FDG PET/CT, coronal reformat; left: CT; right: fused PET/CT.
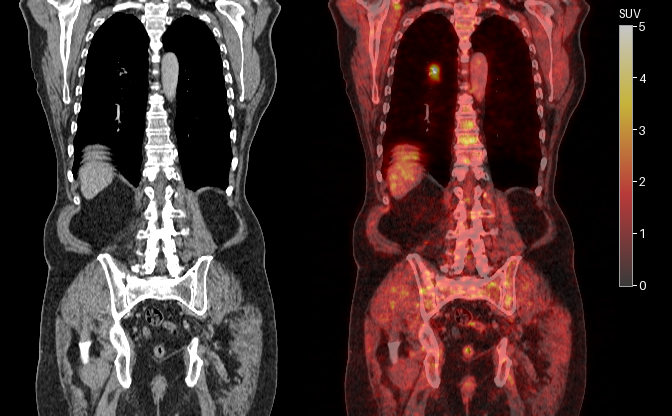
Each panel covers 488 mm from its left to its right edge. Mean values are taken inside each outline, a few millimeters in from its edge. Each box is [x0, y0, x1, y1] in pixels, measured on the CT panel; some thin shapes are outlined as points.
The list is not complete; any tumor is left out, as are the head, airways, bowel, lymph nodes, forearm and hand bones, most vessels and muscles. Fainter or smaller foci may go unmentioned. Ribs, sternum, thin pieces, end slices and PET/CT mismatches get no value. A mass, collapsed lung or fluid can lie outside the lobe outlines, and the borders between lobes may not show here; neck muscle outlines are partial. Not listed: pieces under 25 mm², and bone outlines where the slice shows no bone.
The plane lies in the back part of the trunk.
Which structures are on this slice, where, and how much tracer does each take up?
| Structure | Location | Uptake |
|---|---|---|
| liver | [77, 161, 112, 200] | SUVmean 2.1 |
| left lower lobe | [174, 62, 231, 188] | SUVmean 0.3, well below the liver |
| right lower lobe | [72, 67, 147, 185] | SUVmean 0.4, well below the liver |
| left upper lobe | [163, 15, 220, 63] | SUVmean 0.4, well below the liver |
| right upper lobe | [84, 13, 148, 80] | SUVmean 0.4, well below the liver |
| aorta | [161, 52, 178, 102] | SUVmean 1.6, below the liver |
| left deep back muscles | [181, 249, 189, 256] | - |
| left gluteus maximus | [223, 315, 261, 415] | SUVmean 1.2 |
| right gluteus maximus | [60, 330, 68, 349] and [75, 395, 82, 411] | - |
| left gluteus medius | [208, 262, 238, 323] | SUVmean 1.4 |
| right gluteus medius | [62, 260, 104, 333] | SUVmean 1.6 |
| left ilium | [189, 255, 212, 314] | SUVmean 2.0 |
| left hip bone | [185, 337, 202, 387] | SUVmean 1.5 |
| right hip bone | outline 99,253 107,253 116,269 123,274 120,280 125,289 125,304 128,310 118,320 118,323 125,335 129,350 127,370 130,381 128,387 121,385 116,374 114,364 116,352 110,344 109,338 109,330 114,321 112,318 112,302 110,301 110,289 103,268 96,258 | SUVmean 1.7 |
| sacrum | [126, 268, 193, 308] | SUVmean 1.8 |
| right femur | [79, 341, 89, 363] | - |
| left humerus | [243, 0, 247, 3] | - |
| right humerus | [48, 0, 72, 12] | SUVmean 0.8 |
| left scapula | outline 215,0 234,0 235,2 239,2 244,11 241,19 243,86 242,100 240,100 240,96 242,93 242,86 240,81 240,69 242,61 240,39 231,22 222,12 218,10 215,5 and [253, 0, 258, 1] | SUVmean 1.3 |
| right scapula | outline 73,0 89,1 88,3 80,4 70,32 69,53 65,67 65,81 69,100 64,102 59,13 70,7 | SUVmean 1.5 |
| vertebrae (parts of 16 levels) | [145, 4, 167, 18] and [145, 19, 164, 33] and [148, 32, 160, 46] and [152, 45, 159, 51] and [152, 56, 158, 59] and [152, 60, 158, 61] and [150, 96, 161, 98] and [147, 101, 164, 113] and [146, 116, 169, 130] and [145, 131, 172, 147] and [145, 150, 172, 164] and [147, 167, 159, 181] and [162, 167, 173, 179] and [165, 186, 172, 200] and [145, 187, 153, 198] and [145, 201, 155, 220] and [162, 201, 182, 228] and outline 150,219 151,226 156,230 163,229 167,232 170,226 170,219 172,219 172,228 176,232 186,229 187,233 176,233 175,235 171,233 169,236 170,243 167,246 160,235 156,238 155,243 152,243 148,237 138,237 138,230 145,230 and [137, 238, 158, 258] and [163, 240, 175, 259] and [132, 257, 153, 274] and [167, 257, 183, 273] and [152, 275, 161, 278] | SUVmean 2.1 |
| right ribs | [112, 2, 141, 10] and [141, 15, 144, 21] and [93, 19, 103, 25] and [86, 32, 92, 40] and [81, 49, 87, 57] and [79, 67, 83, 76] and [76, 86, 80, 95] and [74, 103, 80, 113] and [71, 122, 76, 132] and [67, 144, 72, 156] and [67, 171, 72, 181] and [143, 171, 145, 177] and [74, 197, 78, 203] | - |
| left ribs | [177, 2, 189, 8] and [199, 15, 209, 21] and [166, 17, 170, 23] and [213, 28, 219, 36] and [220, 45, 225, 53] and [223, 60, 228, 68] and [225, 75, 231, 83] and [227, 88, 233, 98] and [229, 107, 233, 117] and [230, 129, 235, 141] and [174, 150, 176, 156] and [232, 157, 236, 170] and [174, 172, 178, 179] and [226, 186, 231, 194] | - |
There is a focus of increased uptake in the right lung field, in or next to the right upper lobe (peak above SUV 5, the top of the scale), at [121, 66, 129, 78].